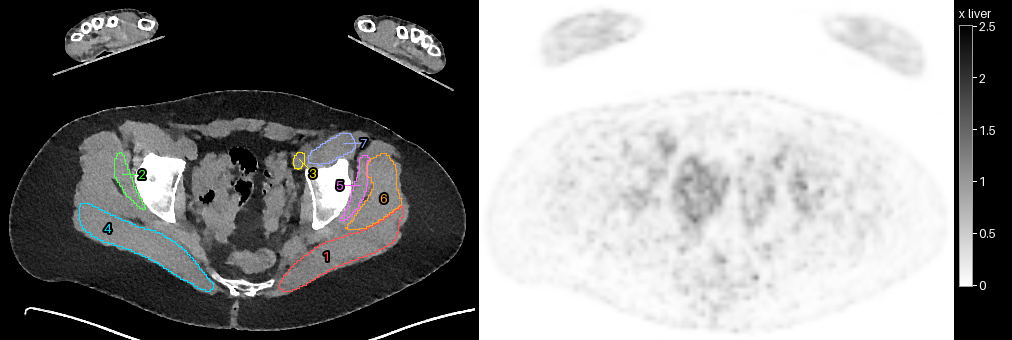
18F-FDG PET/CT, axial view; CT on the left, PET in inverted gray scale on the right.
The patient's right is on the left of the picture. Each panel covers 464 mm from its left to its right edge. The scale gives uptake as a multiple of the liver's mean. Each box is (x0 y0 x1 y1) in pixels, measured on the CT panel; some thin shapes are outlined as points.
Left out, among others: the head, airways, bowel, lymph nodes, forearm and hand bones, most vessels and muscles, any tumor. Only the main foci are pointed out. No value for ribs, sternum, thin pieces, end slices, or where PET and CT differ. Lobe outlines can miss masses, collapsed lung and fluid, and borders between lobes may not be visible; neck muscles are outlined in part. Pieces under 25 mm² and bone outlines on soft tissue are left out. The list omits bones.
The slice passes through the pelvis.
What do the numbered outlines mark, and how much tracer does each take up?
1: left gluteus maximus, mean uptake 0.2 times the liver's
2: right gluteus minimus, mean uptake 0.2 times the liver's
3: left external iliac or femoral vein
4: right gluteus maximus, mean uptake 0.2 times the liver's
5: left gluteus minimus, mean uptake 0.2 times the liver's
6: left gluteus medius, mean uptake 0.2 times the liver's
7: left iliopsoas, mean uptake 0.2 times the liver's
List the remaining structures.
Left external iliac or femoral artery: (302 144 312 154)
Right external iliac or femoral artery: (179 137 187 143)
Right external iliac or femoral vein: (182 140 196 159)
Right gluteus medius: (80 149 127 214); mean uptake 0.2 times the liver's
Right iliopsoas: (133 124 182 156); mean uptake 0.2 times the liver's